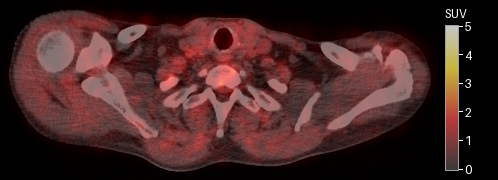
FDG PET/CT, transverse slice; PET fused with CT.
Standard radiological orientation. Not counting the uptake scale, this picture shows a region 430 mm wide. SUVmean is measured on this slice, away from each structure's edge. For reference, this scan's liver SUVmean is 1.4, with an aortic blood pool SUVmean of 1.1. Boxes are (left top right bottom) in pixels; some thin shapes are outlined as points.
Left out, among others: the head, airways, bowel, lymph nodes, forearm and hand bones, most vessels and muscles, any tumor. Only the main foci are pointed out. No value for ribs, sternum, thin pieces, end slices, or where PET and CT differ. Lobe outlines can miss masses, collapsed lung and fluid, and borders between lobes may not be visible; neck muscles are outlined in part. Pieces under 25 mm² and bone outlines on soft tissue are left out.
Level of the thoracic inlet.
Anatomy and uptake:
Left lobe of the thyroid: (238 41 248 57)
Right lobe of the thyroid: (199 37 207 54)
Left paraspinal muscles: (228 107 258 137); mean SUV 0.8
Right paraspinal muscles: (182 106 213 136); mean SUV 0.9
Left clavicle: (320 42 381 70); mean SUV 0.7
Right clavicle: (119 24 146 42); mean SUV 0.4
Right humerus: (36 30 75 73); mean SUV 0.4
Left scapula: outline 394,50 402,52 408,61 411,75 409,94 365,109 345,125 328,129 326,127 331,121 372,92 393,83 382,68 381,60 384,61 and (296 96 320 130); mean SUV 0.7
Right scapula: outline 94,31 110,47 106,70 113,73 128,106 155,132 154,136 146,137 111,105 83,89 81,85 86,76 74,73 74,67 80,50 90,43; mean SUV 0.7
Vertebrae (parts of two levels): (206 66 239 86) and (183 89 215 108) and (229 90 258 111) and (211 98 235 136); mean SUV 1.5
Right ribs: (160 78 178 89) and (164 85 196 106)
Left ribs: (268 80 285 91) and (247 85 278 109)